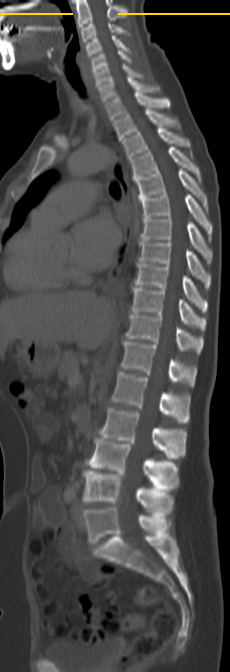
The yellow line on this side view shows where the following axial slice lies.
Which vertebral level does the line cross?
The line runs through the body of C2.
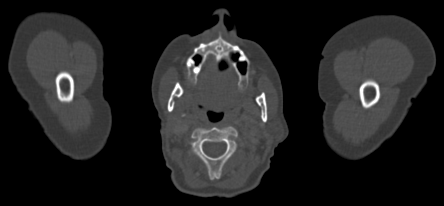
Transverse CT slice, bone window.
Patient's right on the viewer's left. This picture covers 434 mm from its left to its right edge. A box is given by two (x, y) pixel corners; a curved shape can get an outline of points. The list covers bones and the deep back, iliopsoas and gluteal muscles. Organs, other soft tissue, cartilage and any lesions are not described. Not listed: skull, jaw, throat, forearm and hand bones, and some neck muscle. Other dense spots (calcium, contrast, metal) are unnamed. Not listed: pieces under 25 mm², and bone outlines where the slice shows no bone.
The C2 vertebra is at (192, 126)-(237, 179). Left humerus at (359, 79)-(379, 108). Right humerus: (55, 70)-(74, 103).